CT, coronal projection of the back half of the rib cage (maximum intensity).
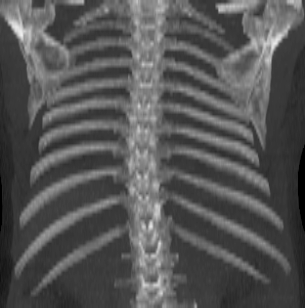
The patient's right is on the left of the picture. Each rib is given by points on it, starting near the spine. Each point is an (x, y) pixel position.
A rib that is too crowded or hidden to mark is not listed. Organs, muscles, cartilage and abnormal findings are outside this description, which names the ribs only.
Right 2nd rib: (77, 23)
Left 2nd rib: (200, 17) (218, 28)
Right 3rd rib: (118, 26) (98, 26) (77, 32)
Left 3rd rib: (177, 28) (198, 30) (218, 41)
Right 4th rib: (118, 43) (97, 45) (77, 50)
Left 4th rib: (177, 45) (197, 52) (217, 61)
Right 5th rib: (118, 62) (97, 64) (76, 71)
Left 5th rib: (176, 66) (196, 74) (217, 83)
Right 6th rib: (117, 80) (95, 84) (75, 90)
Left 6th rib: (175, 85) (195, 93) (215, 102)
Right 7th rib: (115, 101) (94, 103) (72, 109)
Left 7th rib: (173, 106) (194, 112) (214, 121)
Right 8th rib: (114, 124) (93, 124) (71, 129)
Left 8th rib: (172, 128) (193, 132) (213, 140)
Right 9th rib: (113, 147) (92, 147) (71, 151)
Left 9th rib: (172, 147) (192, 153) (213, 160)
Right 10th rib: (113, 170) (92, 174) (71, 180)
Left 10th rib: (171, 170) (192, 179) (214, 189)
Right 11th rib: (115, 199) (96, 207) (75, 215)
Left 11th rib: (173, 196) (196, 208) (218, 220)
Right 12th rib: (119, 229) (100, 242) (80, 253)
Left 12th rib: (178, 230) (200, 243) (223, 254)